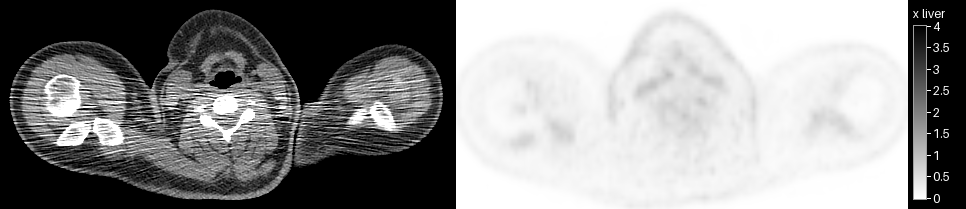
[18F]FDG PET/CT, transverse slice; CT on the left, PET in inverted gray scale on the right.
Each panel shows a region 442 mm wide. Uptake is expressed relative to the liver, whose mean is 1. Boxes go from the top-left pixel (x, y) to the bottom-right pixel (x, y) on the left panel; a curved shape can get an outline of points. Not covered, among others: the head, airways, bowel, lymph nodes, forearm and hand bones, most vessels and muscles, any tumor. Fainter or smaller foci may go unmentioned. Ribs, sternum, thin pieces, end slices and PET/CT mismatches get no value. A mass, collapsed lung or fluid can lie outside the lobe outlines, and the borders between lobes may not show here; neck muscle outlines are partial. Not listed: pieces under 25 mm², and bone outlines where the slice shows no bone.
The slice passes through the middle of the neck.
Left clavicle at (350, 110) to (365, 123). Right clavicle, (93, 118) to (124, 144), mean uptake 0.6 times the liver's. The left humerus is at (395, 77) to (401, 84). Right humerus, (45, 75) to (80, 119), mean uptake 0.3 times the liver's. Left scapula, (369, 103) to (394, 130), mean uptake 0.4 times the liver's. The right scapula is at (57, 117) to (92, 145), mean uptake 0.4 times the liver's. Cervical vertebrae (parts of two levels), (214, 96) to (236, 113) and (197, 106) to (203, 112) and (244, 109) to (253, 113) and outline (246, 114) (254, 115) (248, 121) (241, 122) (231, 133) (228, 141) (223, 138) (223, 133) (219, 128) (214, 125) (204, 125) (200, 119) (201, 116) (208, 116) (221, 128) (231, 129), mean uptake 0.5 times the liver's.